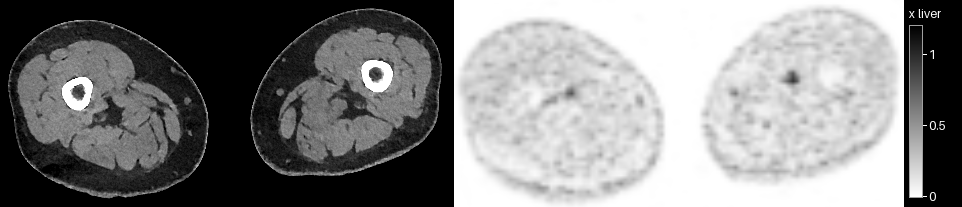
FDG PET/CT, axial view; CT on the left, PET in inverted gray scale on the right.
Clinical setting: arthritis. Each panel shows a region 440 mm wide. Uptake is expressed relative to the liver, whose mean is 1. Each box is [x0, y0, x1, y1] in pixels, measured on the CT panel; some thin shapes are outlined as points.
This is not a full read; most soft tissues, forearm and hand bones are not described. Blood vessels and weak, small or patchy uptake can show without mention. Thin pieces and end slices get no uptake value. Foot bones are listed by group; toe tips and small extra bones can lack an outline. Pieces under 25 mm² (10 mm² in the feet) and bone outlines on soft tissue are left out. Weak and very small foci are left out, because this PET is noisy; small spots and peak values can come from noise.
Thighs.
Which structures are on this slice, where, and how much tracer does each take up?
| Structure | Location | Uptake |
|---|---|---|
| left femur | [361, 59, 393, 92] | mean uptake 0.1 times the liver's |
| right femur | [62, 76, 92, 109] | mean uptake 0.1 times the liver's |